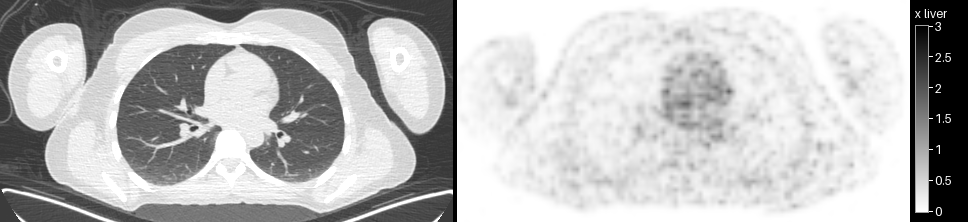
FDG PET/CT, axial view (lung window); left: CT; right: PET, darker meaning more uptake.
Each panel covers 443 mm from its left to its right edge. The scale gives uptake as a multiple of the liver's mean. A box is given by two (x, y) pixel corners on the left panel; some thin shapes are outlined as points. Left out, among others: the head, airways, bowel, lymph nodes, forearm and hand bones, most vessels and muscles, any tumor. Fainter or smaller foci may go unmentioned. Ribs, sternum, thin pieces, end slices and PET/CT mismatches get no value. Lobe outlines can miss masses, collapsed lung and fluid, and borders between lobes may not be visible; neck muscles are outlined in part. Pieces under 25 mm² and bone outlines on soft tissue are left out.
Chest.
Left lower lobe, (249, 128)-(343, 182), mean uptake 0.3 times the liver's. The right lower lobe is at (117, 123)-(221, 184), mean uptake 0.3 times the liver's. The right middle lobe is at (117, 70)-(207, 127), mean uptake 0.2 times the liver's. The left upper lobe is at (242, 44)-(343, 136), mean uptake 0.2 times the liver's. The right upper lobe is at (136, 44)-(234, 75). The left atrium is at (211, 98)-(264, 125), mean uptake 0.9 times the liver's. The right atrium is at (204, 65)-(221, 99), mean uptake 0.9 times the liver's. Right ventricle, (230, 54)-(269, 84), mean uptake 0.8 times the liver's. Aorta, (222, 80)-(250, 98) and (246, 128)-(264, 147), mean uptake 0.9 times the liver's. Left deep back muscles, (236, 175)-(270, 193), mean uptake 0.3 times the liver's. Right deep back muscles, (196, 177)-(227, 193), mean uptake 0.4 times the liver's. The left humerus is at (390, 47)-(409, 71), mean uptake 0.1 times the liver's. Right humerus (46, 50)-(67, 72): mean uptake 0.3 times the liver's. Left scapula at (325, 174)-(356, 202). Right scapula: (102, 173)-(126, 200). Sternum at (213, 32)-(242, 44). Vertebrae (parts of two levels): (216, 131)-(244, 157) and (216, 165)-(224, 170) and (236, 165)-(244, 170) and (217, 171)-(243, 185). The right ribs are at (140, 51)-(160, 67) and (114, 86)-(124, 102) and (110, 112)-(116, 127) and (113, 143)-(119, 161) and (189, 155)-(217, 182) and (130, 172)-(153, 191). Left ribs at (294, 49)-(318, 68) and (331, 80)-(341, 94) and (344, 108)-(349, 122) and (342, 137)-(349, 153) and (244, 154)-(280, 185) and (314, 168)-(333, 187).